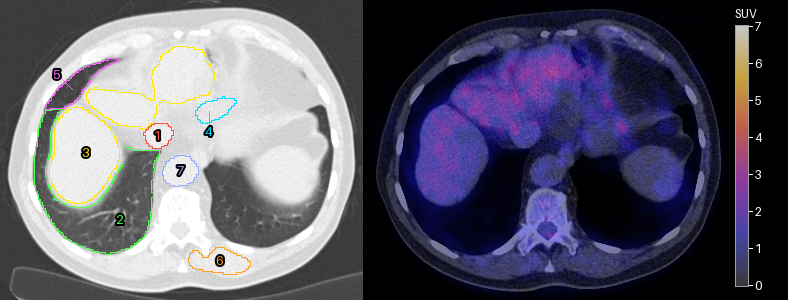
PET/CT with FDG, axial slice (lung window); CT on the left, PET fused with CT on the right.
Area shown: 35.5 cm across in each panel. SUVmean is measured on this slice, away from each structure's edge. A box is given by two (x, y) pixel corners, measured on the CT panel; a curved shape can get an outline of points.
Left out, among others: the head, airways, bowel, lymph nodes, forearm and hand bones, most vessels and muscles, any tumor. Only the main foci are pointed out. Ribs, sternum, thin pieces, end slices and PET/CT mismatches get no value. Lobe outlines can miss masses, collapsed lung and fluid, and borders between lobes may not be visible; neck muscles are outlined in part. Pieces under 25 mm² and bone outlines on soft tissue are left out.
Level of the lung bases and upper abdomen.
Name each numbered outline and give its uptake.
1: IVC, mean SUV 1.5
2: lower lobe of the right lung, mean SUV 0.4
3: liver, mean SUV 1.9
4: right ventricle
5: middle lobe of the right lung, mean SUV 0.4
6: left paraspinal muscles, mean SUV 0.7
7: aorta, mean SUV 1.0
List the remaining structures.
Lower lobe of the left lung: outline (316, 106) (324, 107) (327, 113) (333, 154) (327, 191) (315, 219) (295, 236) (270, 246) (249, 246) (226, 239) (211, 219) (212, 195) (203, 169) (214, 160) (225, 163) (245, 158) (250, 163) (254, 180) (269, 195) (285, 203) (305, 200) (316, 186) (320, 161) (328, 148) (328, 141) (317, 129) (316, 116) (308, 111); mean SUV 0.2
Spleen: (257, 147)-(311, 199)
Stomach with its contents: (203, 46)-(224, 77)
Heart muscle: (219, 113)-(261, 154); mean SUV 0.8
Right paraspinal muscles: (111, 252)-(176, 274); mean SUV 0.8
Sternum: (191, 31)-(204, 35)
Vertebrae (parts of two levels): (151, 189)-(210, 254) and (179, 261)-(185, 271); mean SUV 1.4
Right ribs: (82, 56)-(88, 64) and (43, 87)-(54, 103) and (29, 133)-(36, 154) and (29, 183)-(40, 211) and (127, 227)-(159, 252) and (65, 241)-(90, 257)
Left ribs: (319, 87)-(328, 103) and (331, 129)-(337, 146) and (327, 172)-(336, 197) and (201, 224)-(208, 233) and (289, 228)-(311, 244) and (228, 244)-(251, 251)